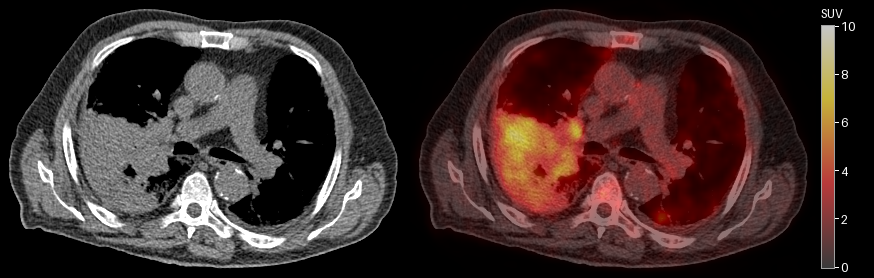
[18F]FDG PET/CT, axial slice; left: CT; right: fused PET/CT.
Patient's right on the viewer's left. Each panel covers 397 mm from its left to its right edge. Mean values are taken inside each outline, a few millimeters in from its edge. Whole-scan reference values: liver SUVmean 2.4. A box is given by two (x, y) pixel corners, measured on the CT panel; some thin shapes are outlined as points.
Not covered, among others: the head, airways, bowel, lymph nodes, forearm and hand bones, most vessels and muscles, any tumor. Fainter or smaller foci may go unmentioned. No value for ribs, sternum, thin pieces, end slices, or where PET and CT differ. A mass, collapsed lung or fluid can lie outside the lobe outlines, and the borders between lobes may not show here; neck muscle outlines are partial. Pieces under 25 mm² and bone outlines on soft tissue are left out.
The slice passes through the chest.
Upper lobe of the left lung, (263, 56)-(334, 204), mean SUV 1.4, below the liver. Upper lobe of the right lung (85, 39)-(197, 119): mean SUV 1.3, below the liver. The aorta is at (184, 65)-(225, 102) and (213, 162)-(248, 199), mean SUV 1.9, below the liver. Pulmonary artery outline (240, 76) (249, 77) (254, 83) (251, 127) (260, 146) (272, 157) (268, 173) (253, 172) (247, 166) (228, 126) (207, 130) (192, 138) (183, 138) (175, 130) (181, 122) (203, 116) (227, 92) (230, 82): mean SUV 2.0, below the liver. Left paraspinal muscles, (195, 227)-(231, 250), mean SUV 0.9. The right paraspinal muscles are at (144, 224)-(185, 243), mean SUV 0.9. The left scapula is at outline (358, 181) (361, 184) (359, 195) (345, 203) (340, 215) (332, 224) (315, 236) (308, 238) (313, 231) (327, 225) (339, 214) (346, 193). The right scapula is at outline (38, 162) (51, 171) (58, 197) (79, 212) (83, 219) (76, 216) (53, 194) (51, 185) (40, 176). The sternum is at (199, 31)-(232, 48). Vertebrae (parts of two levels), outline (195, 173) (202, 174) (208, 182) (211, 191) (208, 210) (222, 222) (228, 235) (218, 235) (208, 224) (189, 224) (180, 219) (161, 227) (164, 216) (181, 209) (184, 180) and (187, 227)-(194, 236), mean SUV 2.8. The right ribs are at (92, 37)-(131, 67) and (64, 128)-(77, 183) and (171, 198)-(178, 208) and (89, 204)-(123, 226). Left ribs at (290, 47)-(320, 73) and outline (335, 156) (339, 156) (339, 167) (333, 186) (322, 206) (316, 213) (312, 213) (317, 206) (318, 196) (329, 175) and outline (215, 201) (221, 214) (235, 227) (282, 241) (274, 246) (260, 247) (241, 238) (236, 230) (230, 234) (211, 210).
Increased uptake in the chest, right of the midline, next to the upper lobe of the right lung covers (84, 105)-(173, 210) (SUV up to 7.9 here). Focal uptake in the chest, left of the midline, at (246, 211)-(259, 223): SUV up to 4.5 here.